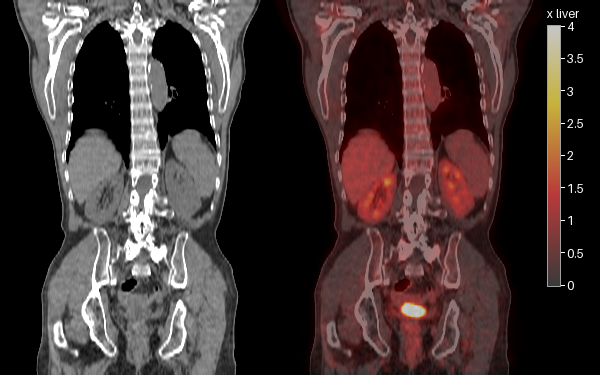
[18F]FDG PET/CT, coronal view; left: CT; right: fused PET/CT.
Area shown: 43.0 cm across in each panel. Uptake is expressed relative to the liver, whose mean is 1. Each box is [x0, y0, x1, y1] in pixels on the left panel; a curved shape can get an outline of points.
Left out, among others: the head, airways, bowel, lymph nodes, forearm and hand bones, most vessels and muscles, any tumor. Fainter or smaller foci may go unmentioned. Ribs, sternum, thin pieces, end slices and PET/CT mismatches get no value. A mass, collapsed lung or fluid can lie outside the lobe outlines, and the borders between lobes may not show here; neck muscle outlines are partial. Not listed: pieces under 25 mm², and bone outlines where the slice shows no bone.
The plane lies in the back part of the trunk.
| Structure | Location | Uptake |
|---|---|---|
| left kidney | [166, 159, 200, 215] | mean uptake 1.2 times the liver's |
| right kidney | [85, 175, 122, 221] | mean uptake 1.4 times the liver's |
| liver | [69, 131, 121, 202] | mean uptake on this slice 1.0 times the whole liver's mean |
| left lower lobe | [158, 81, 214, 146] | mean uptake 0.3 times the liver's |
| right lower lobe | [68, 62, 129, 165] | mean uptake 0.3 times the liver's |
| left upper lobe | [152, 22, 206, 99] | mean uptake 0.2 times the liver's |
| right upper lobe | [73, 22, 125, 83] | mean uptake 0.2 times the liver's |
| spleen | [172, 131, 214, 196] | mean uptake 0.7 times the liver's |
| aorta | [149, 59, 168, 111] | mean uptake 0.8 times the liver's |
| left deep back muscles | [143, 0, 157, 18] and [159, 228, 173, 233] | mean uptake 0.4 times the liver's |
| right deep back muscles | [115, 0, 130, 21] | mean uptake 0.3 times the liver's |
| left gluteus maximus | [193, 275, 225, 374] | mean uptake 0.3 times the liver's |
| right gluteus maximus | [49, 287, 58, 315] and [67, 369, 74, 374] | - |
| left gluteus medius | [186, 241, 208, 302] | mean uptake 0.3 times the liver's |
| right gluteus medius | [53, 234, 96, 305] | mean uptake 0.3 times the liver's |
| right psoas | [118, 187, 126, 211] | - |
| left hip bone | [159, 300, 185, 358] | mean uptake 0.3 times the liver's |
| left ilium | [171, 231, 187, 286] | mean uptake 0.5 times the liver's |
| right ilium, acetabulum and ischium | [81, 228, 116, 355] | mean uptake 0.4 times the liver's |
| sacrum | [109, 247, 138, 280] and [151, 250, 171, 283] and [132, 262, 149, 274] | mean uptake 0.5 times the liver's |
| left clavicle | [189, 0, 213, 11] | mean uptake 0.4 times the liver's |
| right clavicle | [63, 6, 88, 18] | mean uptake 0.3 times the liver's |
| right femur | [54, 322, 66, 346] | - |
| left humerus | [218, 6, 225, 18] | - |
| right humerus | [43, 9, 58, 33] | - |
| left scapula | outline 210,9 223,22 223,27 219,28 220,43 225,50 229,78 228,96 223,111 219,111 219,100 223,90 224,78 213,37 206,33 205,30 202,30 201,27 197,27 194,21 195,12 198,12 199,16 207,16 and [214, 0, 228, 5] | mean uptake 0.3 times the liver's |
| right scapula | outline 62,16 69,16 70,19 77,16 80,19 81,27 78,33 70,33 61,47 53,78 52,90 55,111 54,118 51,118 48,111 48,103 45,99 45,81 50,68 48,34 55,30 and [48, 3, 60, 11] | mean uptake 0.3 times the liver's |
| vertebrae (parts of 17 levels) | [133, 3, 140, 8] and [130, 12, 142, 24] and [116, 19, 135, 33] and [138, 19, 157, 30] and [128, 31, 148, 49] and [127, 50, 146, 65] and [128, 62, 146, 77] and [130, 78, 147, 90] and [130, 91, 150, 105] and [130, 106, 152, 121] and [131, 122, 155, 136] and [132, 137, 159, 155] and [131, 156, 159, 174] and [131, 175, 138, 186] and [152, 175, 157, 186] and [130, 191, 138, 205] and outline 150,191 154,191 158,197 165,197 166,202 151,202 148,206 147,218 145,218 144,200 and [150, 203, 173, 218] and [123, 206, 151, 236] and [128, 222, 132, 230] and [152, 222, 156, 227] and [136, 231, 154, 243] and [126, 241, 157, 249] | mean uptake 0.7 times the liver's |
| right ribs | [111, 22, 117, 27] and [121, 34, 127, 43] and [76, 41, 82, 52] and [70, 62, 74, 74] and [68, 81, 72, 90] and [68, 97, 72, 105] and [68, 112, 72, 124] and [66, 131, 69, 143] and [62, 150, 65, 161] and [65, 172, 67, 180] and [69, 191, 72, 199] | - |
| left ribs | [157, 22, 164, 27] and [148, 31, 153, 43] and [193, 34, 199, 46] and [202, 53, 206, 65] and [205, 69, 209, 77] and [207, 84, 211, 93] and [207, 100, 212, 108] and [210, 116, 214, 127] and [215, 134, 219, 146] and [218, 156, 220, 165] and [216, 178, 219, 186] | - |
On PET there is increased uptake at [111, 178, 116, 183], in or next to the right kidney (peak uptake 2.3 times the liver's mean).
There is increased uptake at [128, 303, 153, 318] (peak above 4 times the liver's mean, the top of the scale).